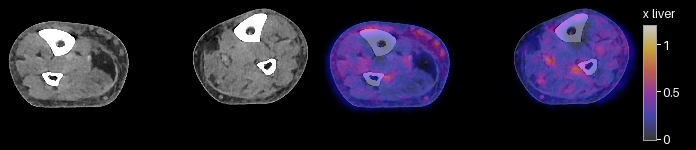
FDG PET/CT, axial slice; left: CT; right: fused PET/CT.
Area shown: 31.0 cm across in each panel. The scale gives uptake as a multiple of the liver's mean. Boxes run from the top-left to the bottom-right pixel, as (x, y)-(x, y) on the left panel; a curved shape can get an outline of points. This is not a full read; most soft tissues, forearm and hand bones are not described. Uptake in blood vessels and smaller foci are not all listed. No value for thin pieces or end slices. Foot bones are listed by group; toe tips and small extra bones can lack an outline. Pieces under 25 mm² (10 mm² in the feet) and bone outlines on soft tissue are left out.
The slice passes through the lower legs.
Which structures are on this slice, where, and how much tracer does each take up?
Structures:
- Left fibula: (259, 57)-(276, 75)
- Right fibula: (42, 71)-(61, 85)
- Left tibia: (234, 13)-(267, 42); mean uptake 0.2 times the liver's
- Right tibia: (39, 27)-(75, 55); mean uptake 0.1 times the liver's